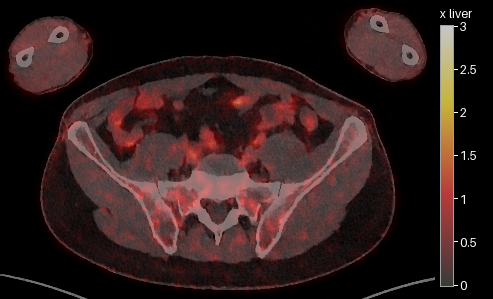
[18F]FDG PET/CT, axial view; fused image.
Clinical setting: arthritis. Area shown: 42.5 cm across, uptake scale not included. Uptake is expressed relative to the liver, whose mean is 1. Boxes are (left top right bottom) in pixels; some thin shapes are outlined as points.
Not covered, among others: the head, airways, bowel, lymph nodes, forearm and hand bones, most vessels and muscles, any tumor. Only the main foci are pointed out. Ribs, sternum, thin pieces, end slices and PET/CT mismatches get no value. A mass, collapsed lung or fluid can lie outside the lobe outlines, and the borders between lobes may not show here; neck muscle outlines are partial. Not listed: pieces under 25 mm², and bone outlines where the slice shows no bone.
The slice passes through the pelvis.
The left iliac artery is at (257 134 265 142). Right iliac artery at (178 136 188 145). Left iliac vein: (243 148 259 162). The right iliac vein is at (184 145 197 162). Left deep back muscles, (223 225 251 259), mean uptake 0.4 times the liver's. Right deep back muscles, (180 223 211 258), mean uptake 0.3 times the liver's. Left gluteus maximus (280 217 340 253): mean uptake 0.3 times the liver's. Right gluteus maximus outline 93,210 103,211 130,230 145,234 151,239 154,250 144,252 110,235 96,224: mean uptake 0.3 times the liver's. The left gluteus medius is at outline 364,145 368,146 369,164 357,192 300,229 290,229 290,219 298,206, mean uptake 0.2 times the liver's. The right gluteus medius is at outline 69,146 74,146 107,180 140,206 145,216 143,227 136,229 127,224 87,195 73,175 67,156, mean uptake 0.2 times the liver's. The left iliopsoas is at (258 128 340 179), mean uptake 0.2 times the liver's. Right iliopsoas (96 134 182 178): mean uptake 0.3 times the liver's. Left ilium outline 350,115 361,119 366,128 366,140 296,202 284,222 280,238 269,252 257,256 257,225 279,197 281,184 304,181 323,167 333,154 342,125: mean uptake 0.5 times the liver's. Right ilium outline 76,119 86,121 101,155 119,175 157,184 161,200 174,216 178,228 174,253 165,252 153,236 138,199 70,140 67,132: mean uptake 0.4 times the liver's. The sacrum is at (159 168 278 244), mean uptake 0.5 times the liver's.